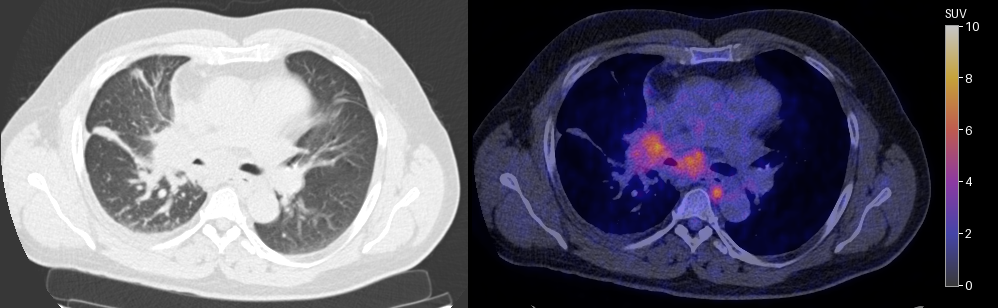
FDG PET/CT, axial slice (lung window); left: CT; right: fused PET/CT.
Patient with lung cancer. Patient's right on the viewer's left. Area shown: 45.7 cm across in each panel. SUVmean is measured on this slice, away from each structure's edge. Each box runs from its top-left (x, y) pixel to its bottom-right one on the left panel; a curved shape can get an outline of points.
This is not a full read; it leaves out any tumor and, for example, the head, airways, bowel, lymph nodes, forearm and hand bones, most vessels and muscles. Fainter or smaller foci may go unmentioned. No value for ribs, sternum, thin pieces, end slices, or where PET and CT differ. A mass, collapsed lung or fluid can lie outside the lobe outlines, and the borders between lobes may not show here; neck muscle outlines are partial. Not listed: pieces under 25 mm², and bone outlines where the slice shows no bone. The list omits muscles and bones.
The slice passes through the chest.
Left lower lobe (254, 178) to (370, 254): SUVmean about 0.6. Right lower lobe, (84, 144) to (207, 235), SUVmean about 0.7. Left upper lobe (284, 51) to (377, 181): SUVmean about 0.6. Right upper lobe, (86, 54) to (188, 158), SUVmean about 0.7. Aorta, (208, 79) to (247, 124) and (246, 187) to (277, 221), SUVmean about 1.9. Pulmonary artery, (208, 84) to (300, 190), SUVmean about 1.7.
Increased uptake in the chest, right of the midline covers (159, 132) to (233, 178) (peak SUV 7.7 in this picture). There is a focus of increased uptake in the chest, left of the midline, next to the aorta and the spine (peak SUV 6.7 in this picture), at (238, 186) to (250, 200).